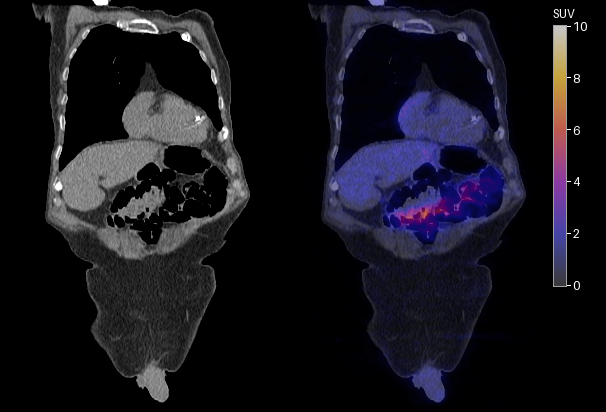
[18F]FDG PET/CT, coronal slice; CT on the left, PET fused with CT on the right.
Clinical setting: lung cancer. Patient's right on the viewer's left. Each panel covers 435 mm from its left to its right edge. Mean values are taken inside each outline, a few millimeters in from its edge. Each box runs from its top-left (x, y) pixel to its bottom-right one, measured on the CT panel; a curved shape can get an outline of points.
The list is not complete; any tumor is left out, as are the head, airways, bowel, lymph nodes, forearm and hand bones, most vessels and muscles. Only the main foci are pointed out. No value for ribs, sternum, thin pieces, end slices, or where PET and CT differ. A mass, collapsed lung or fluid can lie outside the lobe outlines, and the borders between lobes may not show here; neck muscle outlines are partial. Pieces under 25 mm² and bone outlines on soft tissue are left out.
The plane lies in the front part of the trunk.
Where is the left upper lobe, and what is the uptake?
At (142, 32) to (221, 130); SUVmean 0.2.
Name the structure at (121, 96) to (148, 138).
Right atrium, SUVmean 1.6.
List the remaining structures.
Stomach: (134, 146) to (207, 181); SUVmean 0.4
Right upper lobe: (67, 24) to (143, 108); SUVmean 0.2
Right middle lobe: (61, 99) to (127, 154); SUVmean 0.2
Left ribs: (182, 34) to (190, 40) and (200, 51) to (205, 61) and (211, 69) to (216, 83) and (219, 97) to (221, 108) and (221, 127) to (227, 138)
Right ventricle: (145, 94) to (201, 143); SUVmean 1.2
Right ribs: (119, 22) to (124, 25) and (81, 30) to (88, 36) and (69, 49) to (75, 57) and (63, 67) to (67, 78) and (62, 96) to (66, 102) and (60, 116) to (64, 128) and (55, 146) to (61, 158) and (53, 176) to (60, 188)
Myocardium: (189, 112) to (207, 138)
Right lower lobe: (59, 155) to (73, 168)
Liver: (61, 140) to (162, 211); SUVmean 1.6
Sternum: (125, 19) to (156, 33)
Further areas of uptake in the abdomen or pelvis: (123, 206) to (170, 222) and (165, 200) to (167, 203); brightest of these: peak SUV 6.2 in this picture.